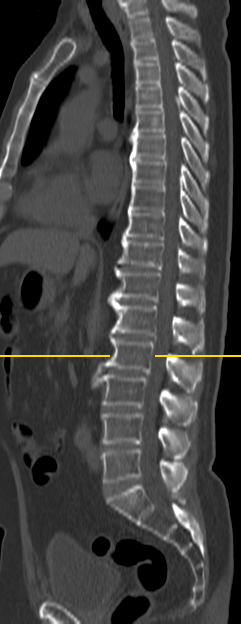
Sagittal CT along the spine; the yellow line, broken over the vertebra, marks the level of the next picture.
The line crosses the L2 vertebral body.
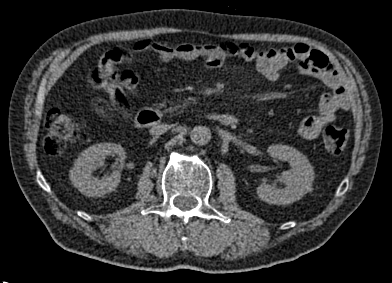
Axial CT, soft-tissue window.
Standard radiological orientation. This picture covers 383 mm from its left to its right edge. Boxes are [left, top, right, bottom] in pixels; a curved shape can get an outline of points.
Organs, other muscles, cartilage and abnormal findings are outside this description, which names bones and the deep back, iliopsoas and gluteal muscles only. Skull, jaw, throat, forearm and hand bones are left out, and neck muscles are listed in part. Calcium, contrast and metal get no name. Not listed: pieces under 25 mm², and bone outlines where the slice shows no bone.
| Structure | Location |
|---|---|
| L2 | [142, 156, 228, 221] |
| left rib 11 | [337, 177, 347, 195] |
| left rib 12 | [282, 222, 295, 229] |
| right rib 11 | [37, 171, 48, 190] |
| right rib 12 | [77, 211, 90, 219] |
| left paraspinal muscles | [191, 217, 264, 255] |
| right paraspinal muscles | [105, 217, 181, 253] |
| left psoas muscle | [216, 165, 235, 205] |
| right psoas muscle | [137, 166, 153, 201] |